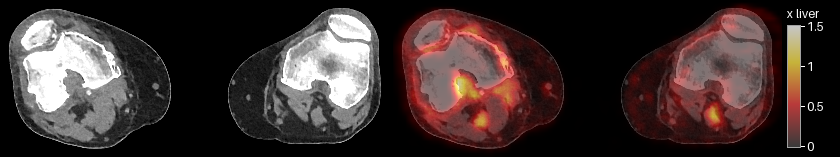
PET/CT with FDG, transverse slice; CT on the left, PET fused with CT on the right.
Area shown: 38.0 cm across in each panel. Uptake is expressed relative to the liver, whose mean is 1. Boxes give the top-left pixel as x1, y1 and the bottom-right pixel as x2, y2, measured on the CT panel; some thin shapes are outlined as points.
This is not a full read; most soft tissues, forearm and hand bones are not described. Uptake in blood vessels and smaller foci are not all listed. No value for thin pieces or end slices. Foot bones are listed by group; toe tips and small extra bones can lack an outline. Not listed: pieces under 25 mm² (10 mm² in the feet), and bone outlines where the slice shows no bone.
Level of the knees.
[{"structure": "left femur", "location": "x1=282 y1=30 x2=370 y2=108", "uptake": "mean uptake 0.1 times the liver's"}, {"structure": "right femur", "location": "x1=24 y1=30 x2=120 y2=111", "uptake": "mean uptake 0.1 times the liver's"}, {"structure": "left patella", "location": "x1=331 y1=14 x2=370 y2=39", "uptake": "mean uptake 0.2 times the liver's"}, {"structure": "right patella", "location": "x1=21 y1=20 x2=55 y2=48", "uptake": "mean uptake 0.1 times the liver's"}]
A focus of increased uptake lies in the right knee region, next to the right femur, at x1=61 y1=77 x2=85 y2=97; peak uptake 1.4 times the liver's mean. Blood vessels and other physiologic uptake can look like this, as can disease.